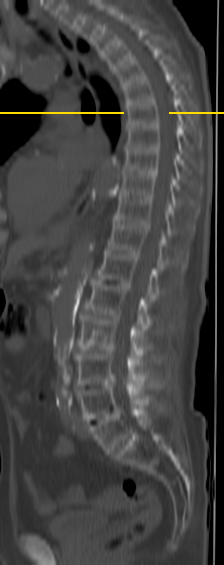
The yellow line on this side view shows where the following axial slice lies.
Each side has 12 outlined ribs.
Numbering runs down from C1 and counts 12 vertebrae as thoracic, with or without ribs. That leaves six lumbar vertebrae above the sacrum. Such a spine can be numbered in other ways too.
The line runs through the body of T7.
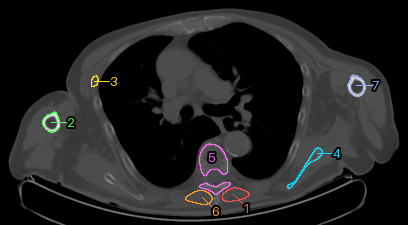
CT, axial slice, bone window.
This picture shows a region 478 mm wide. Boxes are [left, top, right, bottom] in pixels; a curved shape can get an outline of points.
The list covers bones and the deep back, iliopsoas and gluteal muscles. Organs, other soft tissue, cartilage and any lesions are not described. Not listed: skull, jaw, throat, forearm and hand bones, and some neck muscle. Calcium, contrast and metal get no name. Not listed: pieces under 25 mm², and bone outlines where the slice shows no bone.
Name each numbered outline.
1: left deep back muscles
2: right humerus
3: right 4th rib
4: left scapula
5: T7 vertebra
6: right deep back muscles
7: left humerus
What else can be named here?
Part of T6: [214, 195, 218, 203]
Left 3rd rib: [278, 37, 293, 50]
Left 4th rib: [301, 65, 308, 75]
Left 5th rib: [302, 87, 308, 97]
Left 6th rib: [298, 110, 304, 124]
Left 7th rib: [288, 141, 298, 163]
Right 3rd rib: [110, 46, 125, 61]
Right 5th rib: [94, 98, 100, 109]
Right 6th rib: [105, 122, 114, 139]
Right 7th rib: [122, 153, 136, 179]
Sternum: [181, 18, 209, 32]
Right scapula: [104, 173, 143, 199]